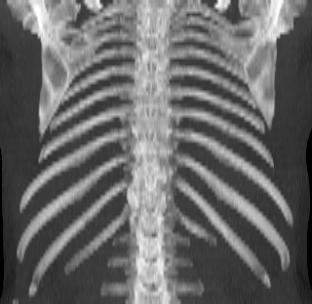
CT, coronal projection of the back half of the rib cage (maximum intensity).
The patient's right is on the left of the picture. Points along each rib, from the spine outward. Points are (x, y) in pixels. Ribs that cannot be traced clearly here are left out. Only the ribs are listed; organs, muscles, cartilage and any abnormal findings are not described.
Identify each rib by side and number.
Right 1st rib: (129, 5) (108, 5)
Right 2nd rib: (127, 14)
Right 3rd rib: (125, 24) (104, 24)
Right 4th rib: (124, 37) (103, 42)
Right 5th rib: (123, 51) (102, 55) (81, 71)
Right 6th rib: (123, 69) (103, 74) (82, 85)
Right 7th rib: (123, 89) (102, 93) (80, 106)
Right 8th rib: (122, 110) (101, 118) (80, 129)
Right 9th rib: (122, 134) (101, 141) (80, 156)
Right 10th rib: (121, 158) (101, 170) (80, 189)
Right 11th rib: (122, 185) (101, 202) (80, 222)
Right 12th rib: (122, 218) (101, 237) (80, 256)
Left 1st rib: (187, 6)
Left 2nd rib: (225, 24)
Left 3rd rib: (184, 20) (204, 23)
Left 4th rib: (182, 35) (203, 37)
Left 5th rib: (182, 51) (203, 54) (223, 64)
Left 6th rib: (182, 70) (202, 74) (223, 84)
Left 7th rib: (181, 89) (201, 94) (222, 105)
Left 8th rib: (180, 113) (201, 114) (222, 124)
Left 9th rib: (180, 135) (201, 139) (222, 154)
Left 10th rib: (180, 159) (201, 171) (222, 190)
Left 11th rib: (180, 183) (201, 203) (222, 227)
Left 12th rib: (180, 217) (201, 231)